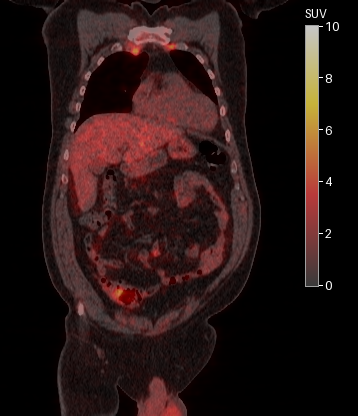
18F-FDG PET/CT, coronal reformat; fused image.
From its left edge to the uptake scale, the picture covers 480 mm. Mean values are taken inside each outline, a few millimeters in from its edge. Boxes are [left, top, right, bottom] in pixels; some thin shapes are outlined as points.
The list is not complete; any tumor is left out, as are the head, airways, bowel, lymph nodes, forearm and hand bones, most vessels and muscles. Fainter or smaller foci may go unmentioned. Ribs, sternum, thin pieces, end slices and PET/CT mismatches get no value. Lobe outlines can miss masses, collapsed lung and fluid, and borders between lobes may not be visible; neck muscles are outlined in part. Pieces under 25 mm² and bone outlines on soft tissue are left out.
The plane lies in the front part of the trunk.
Gallbladder, [88, 159, 106, 173], SUVmean 1.9. Liver, [68, 114, 183, 211], SUVmean 2.5. Right middle lobe, [77, 81, 138, 125], SUVmean 0.4. Left upper lobe outline 171,51 189,52 197,60 210,79 216,102 181,72 170,55: SUVmean 0.4. The right upper lobe is at [88, 52, 146, 83], SUVmean 0.4. Stomach [124, 150, 165, 173] and [167, 137, 196, 158]: SUVmean 1.8. The myocardium is at [178, 92, 217, 132], SUVmean 1.3. Right atrium, [131, 81, 151, 113], SUVmean 1.6. Left ventricle [189, 97, 212, 126]: SUVmean 1.4. Right ventricle [147, 73, 191, 126]: SUVmean 1.5. The portal and splenic vein is at [120, 146, 126, 149]. Right ilium at [77, 302, 83, 314]. The sternum is at [133, 26, 168, 44]. Right ribs at [111, 43, 118, 50] and [98, 58, 102, 65] and [84, 71, 90, 80] and [80, 86, 85, 95] and [76, 103, 80, 110] and [70, 122, 74, 130] and [64, 150, 67, 158] and [62, 174, 67, 183]. Left ribs: [184, 45, 186, 50] and [196, 54, 203, 63] and [208, 69, 213, 78] and [214, 88, 219, 95] and [220, 107, 224, 115] and [225, 129, 229, 141] and [231, 161, 236, 170].
Focal uptake in the chest, right of the midline, next to the right upper lobe and the sternum, at [131, 47, 138, 53]: peak SUV 5.6 in this picture. A focus of increased uptake lies in the chest, left of the midline, next to the sternum and the left upper lobe, at [166, 45, 174, 48]; peak SUV 5.3 in this picture.
There is also increased uptake at [114, 289, 124, 299] (peak SUV 5.4 in this picture), outside the named organs.